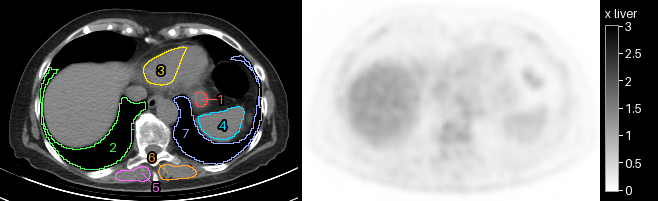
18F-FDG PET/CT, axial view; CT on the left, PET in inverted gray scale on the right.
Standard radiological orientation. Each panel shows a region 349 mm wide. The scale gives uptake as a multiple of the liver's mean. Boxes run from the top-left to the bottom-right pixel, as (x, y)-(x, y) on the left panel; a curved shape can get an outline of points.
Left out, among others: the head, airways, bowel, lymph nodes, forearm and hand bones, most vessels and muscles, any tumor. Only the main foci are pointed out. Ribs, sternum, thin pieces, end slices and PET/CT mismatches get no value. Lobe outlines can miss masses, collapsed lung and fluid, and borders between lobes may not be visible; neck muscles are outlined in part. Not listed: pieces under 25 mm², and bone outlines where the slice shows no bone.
Level of the lung bases and upper abdomen.
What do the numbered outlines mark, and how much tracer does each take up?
1: stomach
2: right lower lobe, mean uptake 0.3 times the liver's
3: right ventricle, mean uptake 0.5 times the liver's
4: spleen, mean uptake 0.6 times the liver's
5: right deep back muscles, mean uptake 0.3 times the liver's
6: left deep back muscles, mean uptake 0.3 times the liver's
7: left lower lobe, mean uptake 0.2 times the liver's
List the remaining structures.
Liver: (44, 64)-(130, 145); mean uptake on this slice 1.0 times the whole liver's mean
Right middle lobe: (50, 32)-(133, 68); mean uptake 0.2 times the liver's
Left upper lobe: (203, 35)-(240, 61)
Myocardium: (173, 46)-(208, 88)
Left ventricle: (187, 51)-(203, 72)
Aorta: (157, 100)-(177, 123); mean uptake 0.7 times the liver's
Inferior vena cava: (126, 87)-(147, 101); mean uptake 0.7 times the liver's
Vertebrae (parts of two levels): (127, 119)-(179, 168) and (153, 173)-(157, 182); mean uptake 0.8 times the liver's
Right ribs: (67, 28)-(87, 41) and (39, 62)-(49, 79) and (35, 99)-(39, 119) and (45, 142)-(63, 163) and (89, 169)-(112, 177)
Left ribs: (221, 35)-(241, 51) and (254, 66)-(264, 81) and (261, 98)-(266, 115) and (249, 132)-(260, 150) and (198, 165)-(226, 171)